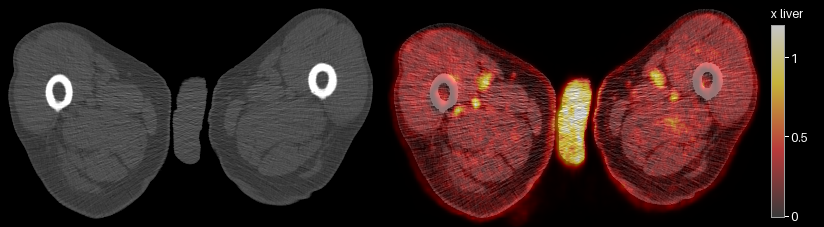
FDG PET/CT, axial view (bone window); left: CT; right: fused PET/CT.
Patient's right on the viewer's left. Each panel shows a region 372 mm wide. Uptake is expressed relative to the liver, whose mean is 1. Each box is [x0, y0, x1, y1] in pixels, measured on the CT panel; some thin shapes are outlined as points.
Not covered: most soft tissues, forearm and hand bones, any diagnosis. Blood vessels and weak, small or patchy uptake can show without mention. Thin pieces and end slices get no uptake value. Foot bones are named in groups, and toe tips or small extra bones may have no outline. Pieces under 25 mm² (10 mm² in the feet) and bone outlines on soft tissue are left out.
Thighs.
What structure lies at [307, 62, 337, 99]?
Left femur, mean uptake 0.2 times the liver's.
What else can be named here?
Right femur: [44, 73, 73, 112]; mean uptake 0.2 times the liver's
Increased uptake between the thighs covers [173, 82, 205, 163] (peak over 1.2 x liver, where the scale ends).